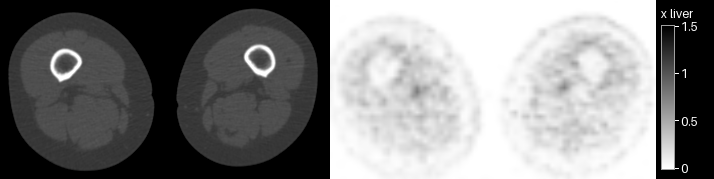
[18F]FDG PET/CT, transverse slice (bone window); CT on the left, PET in inverted gray scale on the right.
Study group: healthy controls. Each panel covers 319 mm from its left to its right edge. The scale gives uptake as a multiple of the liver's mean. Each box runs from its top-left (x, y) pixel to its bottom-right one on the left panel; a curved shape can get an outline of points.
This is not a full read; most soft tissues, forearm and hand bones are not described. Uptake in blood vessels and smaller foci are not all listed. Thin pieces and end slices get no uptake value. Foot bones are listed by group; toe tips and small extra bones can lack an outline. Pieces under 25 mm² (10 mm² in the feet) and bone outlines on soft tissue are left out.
Thigh level.
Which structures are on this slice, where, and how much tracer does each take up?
[{"structure": "left femur", "location": "(243, 43) to (275, 77)", "uptake": "mean uptake 0.1 times the liver's"}, {"structure": "right femur", "location": "(49, 47) to (82, 82)", "uptake": "mean uptake 0.2 times the liver's"}]